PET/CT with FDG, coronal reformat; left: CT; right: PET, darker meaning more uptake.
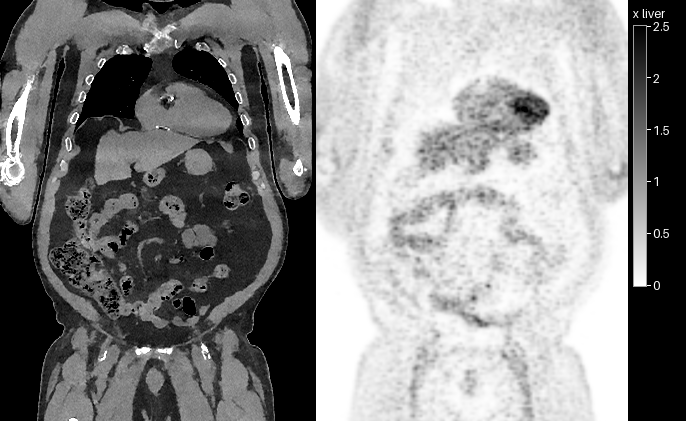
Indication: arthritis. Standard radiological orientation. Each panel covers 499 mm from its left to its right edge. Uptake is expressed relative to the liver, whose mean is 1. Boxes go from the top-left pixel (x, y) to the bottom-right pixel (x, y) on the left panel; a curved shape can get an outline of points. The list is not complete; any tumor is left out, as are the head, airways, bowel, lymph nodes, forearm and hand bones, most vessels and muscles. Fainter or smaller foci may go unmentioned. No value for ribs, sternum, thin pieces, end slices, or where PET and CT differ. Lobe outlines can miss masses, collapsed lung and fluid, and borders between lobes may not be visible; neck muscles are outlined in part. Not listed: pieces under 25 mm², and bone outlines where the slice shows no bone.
The plane lies in the middle of the trunk.
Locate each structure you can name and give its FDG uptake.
Outlined structures:
- Liver: (94, 129) to (197, 183); here 0.8 times the whole liver's mean
- Right middle lobe: (76, 92) to (137, 125); mean uptake 0.1 times the liver's
- Left upper lobe: (173, 47) to (237, 106) and (236, 117) to (242, 133); mean uptake 0.2 times the liver's
- Right upper lobe: (86, 54) to (151, 96); mean uptake 0.2 times the liver's
- Stomach: (185, 147) to (212, 174) and (143, 167) to (165, 185); mean uptake 0.5 times the liver's
- Myocardium: (188, 99) to (231, 135); mean uptake 1.2 times the liver's
- Right atrium: (135, 90) to (162, 128); mean uptake 0.7 times the liver's
- Left ventricle: (199, 106) to (225, 128); mean uptake 1.8 times the liver's
- Right ventricle: (158, 82) to (207, 135); mean uptake 1.0 times the liver's
- Left femoral artery: (202, 346) to (209, 359)
- Right femoral artery: (98, 340) to (107, 360)
- Left femoral vein: (192, 346) to (201, 360); mean uptake 0.7 times the liver's
- Right femoral vein: (106, 346) to (117, 361); mean uptake 0.6 times the liver's
- Left pubic bone near the pubic tubercle: (158, 347) to (171, 353)
- Right pubic bone near the pubic tubercle: (135, 347) to (148, 354)
- Right femur: (67, 416) to (78, 420)
- Left humerus: (273, 42) to (298, 123) and (294, 160) to (302, 174); mean uptake 0.2 times the liver's
- Right humerus: outline (34, 72) (17, 144) (17, 155) (22, 162) (23, 173) (22, 178) (13, 179) (7, 176) (4, 162) (2, 161) (6, 154) (6, 124) (10, 111) (21, 94) (28, 75); mean uptake 0.3 times the liver's
- Sternum: (146, 25) to (177, 49)
- Right ribs: (116, 45) to (126, 54) and (98, 59) to (105, 66) and (86, 75) to (93, 84) and (79, 91) to (85, 101) and (70, 114) to (78, 123) and (65, 139) to (70, 150)
- Left ribs: (196, 42) to (208, 50) and (218, 59) to (225, 66) and (228, 74) to (235, 83) and (235, 92) to (241, 103) and (240, 115) to (248, 125) and (247, 137) to (254, 149)